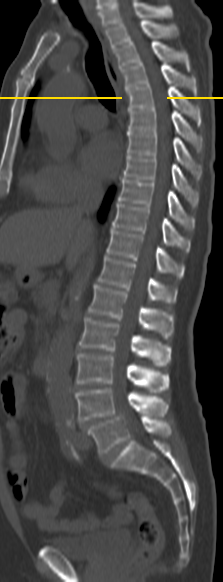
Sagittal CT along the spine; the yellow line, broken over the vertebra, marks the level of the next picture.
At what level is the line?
Level: T5.
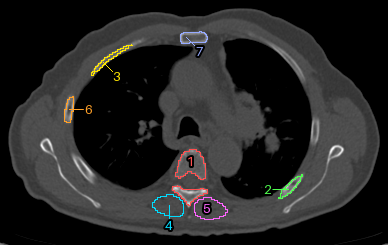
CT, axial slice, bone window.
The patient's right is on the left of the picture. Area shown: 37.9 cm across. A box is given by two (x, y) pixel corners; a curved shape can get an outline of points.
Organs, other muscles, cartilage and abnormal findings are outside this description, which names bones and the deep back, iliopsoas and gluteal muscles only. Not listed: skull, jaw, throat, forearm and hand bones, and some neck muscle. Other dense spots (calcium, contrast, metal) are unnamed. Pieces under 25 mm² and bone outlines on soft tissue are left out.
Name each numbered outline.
1: T5 vertebra
2: left 5th rib
3: right 3rd rib
4: right deep back muscles
5: left deep back muscles
6: right 4th rib
7: sternum
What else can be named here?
Left 3rd rib: (268, 42)-(304, 82)
Left 4th rib: (311, 117)-(317, 144)
Right 5th rib: (72, 154)-(94, 184)
Left scapula: outline (336, 144) (340, 145) (343, 151) (329, 161) (322, 181) (287, 212) (284, 212) (286, 206) (309, 191) (321, 179) (326, 167) (328, 152)
Right scapula: outline (44, 138) (51, 142) (63, 175) (80, 192) (97, 202) (98, 207) (62, 178) (55, 159) (40, 146) (40, 142)